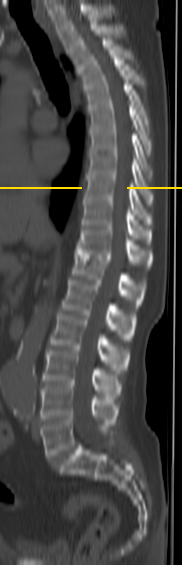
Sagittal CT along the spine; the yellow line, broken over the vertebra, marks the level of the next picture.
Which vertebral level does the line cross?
The slice is at T9.
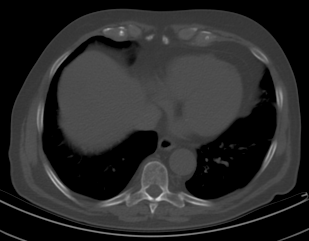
CT, axial slice, bone window.
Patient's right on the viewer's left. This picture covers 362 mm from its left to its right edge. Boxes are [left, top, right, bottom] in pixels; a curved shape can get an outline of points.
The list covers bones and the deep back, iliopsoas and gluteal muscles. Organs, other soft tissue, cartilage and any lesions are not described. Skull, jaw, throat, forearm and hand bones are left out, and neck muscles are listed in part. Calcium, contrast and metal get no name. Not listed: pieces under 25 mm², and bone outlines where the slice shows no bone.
Structures:
Part of T8: [149, 203, 157, 212]
T9 vertebra: [126, 161, 183, 207]
Left 6th rib: [252, 49, 268, 63]
Left 7th rib: [276, 87, 282, 110]
Left 8th rib: [260, 141, 276, 173]
Left 9th rib: [178, 193, 210, 205]
Right 6th rib: [50, 52, 68, 77]
Right 7th rib: [37, 104, 42, 133]
Right 8th rib: outline 45,166 47,166 77,203 66,196 55,185 47,173
Right 9th rib: [100, 193, 129, 206]
Left deep back muscles: [157, 204, 198, 219]
Right deep back muscles: [115, 203, 147, 217]